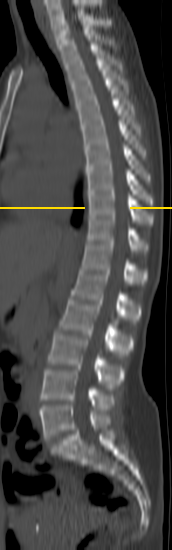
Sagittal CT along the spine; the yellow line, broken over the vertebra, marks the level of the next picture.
The line crosses the T10 vertebral body.
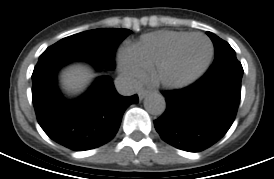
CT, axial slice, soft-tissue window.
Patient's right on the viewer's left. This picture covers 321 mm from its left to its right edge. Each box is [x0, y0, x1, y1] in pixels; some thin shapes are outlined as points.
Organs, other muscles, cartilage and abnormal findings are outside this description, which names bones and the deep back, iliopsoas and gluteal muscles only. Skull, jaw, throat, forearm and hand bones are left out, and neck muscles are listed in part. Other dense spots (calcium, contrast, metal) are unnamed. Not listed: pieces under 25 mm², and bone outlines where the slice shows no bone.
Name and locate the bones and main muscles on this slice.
Labeled structures:
- T10 vertebra: [123, 108, 150, 134] and [115, 138, 156, 153]
- Left 5th rib: [193, 22, 214, 31]
- Left 6th rib: [229, 39, 239, 52]
- Left 7th rib: [241, 59, 247, 73]
- Left 8th rib: [241, 86, 244, 105]
- Left 9th rib: [220, 121, 237, 143]
- Left 10th rib: [175, 150, 198, 158]
- Right 5th rib: [57, 26, 87, 38]
- Right 6th rib: [35, 44, 46, 56]
- Right 7th rib: [27, 65, 32, 78]
- Right 8th rib: [27, 89, 31, 103]
- Right 9th rib: [36, 124, 52, 144]
- Right 10th rib: [73, 149, 99, 157]
- Left deep back muscles: [140, 148, 177, 164]
- Right deep back muscles: [101, 148, 132, 162]